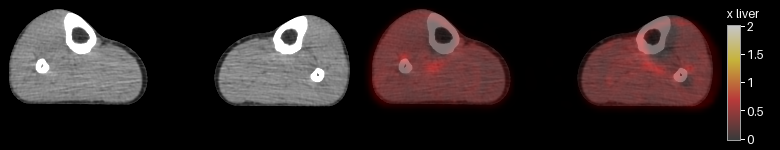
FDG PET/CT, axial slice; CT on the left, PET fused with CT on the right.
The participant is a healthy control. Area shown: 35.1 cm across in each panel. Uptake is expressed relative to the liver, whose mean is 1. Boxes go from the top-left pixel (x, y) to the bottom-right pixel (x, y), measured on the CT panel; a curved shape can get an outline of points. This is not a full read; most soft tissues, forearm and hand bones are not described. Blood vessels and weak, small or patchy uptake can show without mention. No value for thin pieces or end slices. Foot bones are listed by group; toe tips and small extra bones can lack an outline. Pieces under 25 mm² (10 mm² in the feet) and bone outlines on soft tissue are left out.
The slice passes through the lower legs.
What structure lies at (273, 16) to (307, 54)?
Left tibia, mean uptake 0.2 times the liver's.
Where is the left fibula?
At (311, 68) to (323, 81).
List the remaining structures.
Right tibia: (64, 13) to (95, 54); mean uptake 0.1 times the liver's
Right fibula: (36, 59) to (48, 73)